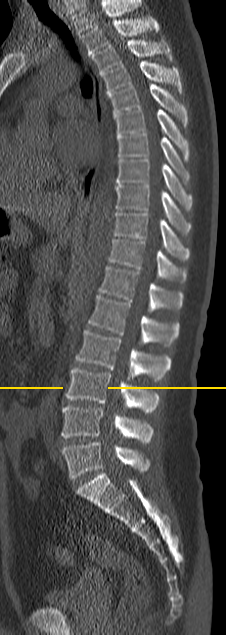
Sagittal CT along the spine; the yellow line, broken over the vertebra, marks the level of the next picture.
Level: L3.
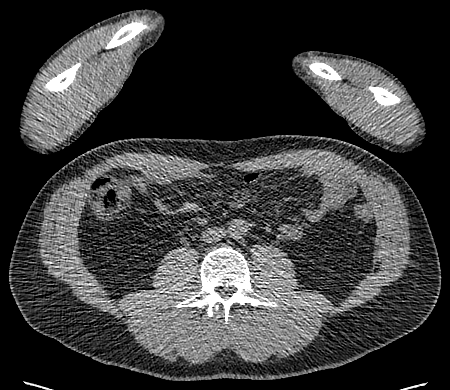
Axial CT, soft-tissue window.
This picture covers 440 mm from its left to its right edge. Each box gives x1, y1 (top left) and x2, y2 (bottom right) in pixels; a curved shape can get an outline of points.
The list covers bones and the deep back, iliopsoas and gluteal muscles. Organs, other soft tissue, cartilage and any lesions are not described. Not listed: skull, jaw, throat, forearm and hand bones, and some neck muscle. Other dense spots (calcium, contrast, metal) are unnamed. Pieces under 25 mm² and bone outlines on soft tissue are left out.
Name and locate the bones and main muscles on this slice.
L3 vertebra at outline 222,247 240,253 249,270 250,289 275,305 233,302 227,310 227,320 221,302 212,304 210,316 209,303 178,306 202,291 202,261 208,253. Left deep back muscles: x1=231 y1=307 x2=315 y2=359. The right deep back muscles are at x1=134 y1=310 x2=221 y2=360. Left psoas at x1=251 y1=246 x2=293 y2=294. Right psoas at x1=156 y1=247 x2=198 y2=297.